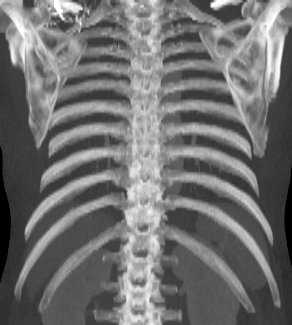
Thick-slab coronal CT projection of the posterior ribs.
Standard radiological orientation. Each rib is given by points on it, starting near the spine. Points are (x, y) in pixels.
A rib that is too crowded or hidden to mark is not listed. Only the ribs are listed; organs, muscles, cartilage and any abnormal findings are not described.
Right 1st rib: (113, 8) (94, 13)
Right 2nd rib: (114, 18)
Right 3rd rib: (116, 34) (95, 32)
Right 4th rib: (117, 51) (96, 51)
Right 5th rib: (117, 69) (97, 68) (76, 71)
Right 6th rib: (117, 85) (96, 84) (75, 90)
Right 7th rib: (116, 107) (95, 106) (74, 111)
Right 8th rib: (116, 129) (95, 128) (74, 134)
Right 9th rib: (116, 152) (95, 153) (74, 160)
Right 10th rib: (116, 174) (95, 179) (74, 188)
Right 11th rib: (115, 199) (94, 205) (73, 216)
Right 12th rib: (114, 231) (91, 246) (69, 265)
Left 1st rib: (171, 5) (192, 7)
Left 2nd rib: (172, 15) (215, 21)
Left 3rd rib: (174, 32) (194, 28)
Left 4th rib: (175, 49) (196, 46)
Left 5th rib: (176, 65) (197, 64) (216, 68)
Left 6th rib: (175, 85) (196, 83) (217, 87)
Left 7th rib: (174, 107) (195, 105) (216, 109)
Left 8th rib: (174, 128) (195, 128) (216, 133)
Left 9th rib: (175, 152) (195, 152) (216, 158)
Left 10th rib: (174, 176) (195, 177) (216, 185)
Left 11th rib: (173, 203) (194, 204) (215, 213)
Left 12th rib: (172, 233) (192, 244) (211, 260)